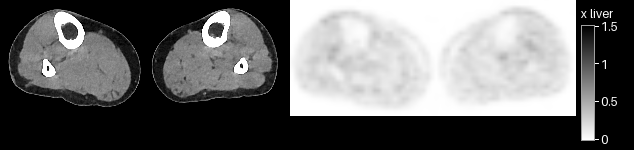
FDG PET/CT, axial view; CT on the left, PET in inverted gray scale on the right.
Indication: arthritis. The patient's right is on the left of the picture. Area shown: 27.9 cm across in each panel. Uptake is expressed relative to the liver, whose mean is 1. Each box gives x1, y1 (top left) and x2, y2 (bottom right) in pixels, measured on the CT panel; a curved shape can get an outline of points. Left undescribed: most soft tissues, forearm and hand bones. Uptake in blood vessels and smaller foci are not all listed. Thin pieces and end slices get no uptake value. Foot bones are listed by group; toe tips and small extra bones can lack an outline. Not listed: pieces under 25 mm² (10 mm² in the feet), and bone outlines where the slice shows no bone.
The slice passes through the lower legs.
The left fibula is at x1=234 y1=57 x2=248 y2=73. The right fibula is at x1=42 y1=59 x2=55 y2=76. Left tibia x1=202 y1=10 x2=231 y2=47: mean uptake 0.1 times the liver's. The right tibia is at x1=54 y1=11 x2=84 y2=48, mean uptake 0.1 times the liver's.